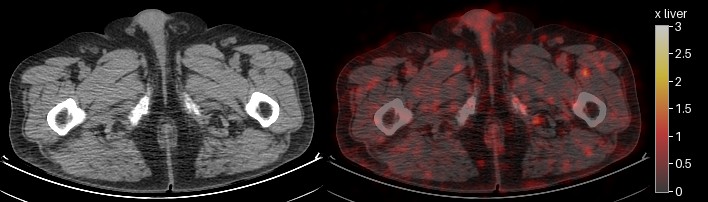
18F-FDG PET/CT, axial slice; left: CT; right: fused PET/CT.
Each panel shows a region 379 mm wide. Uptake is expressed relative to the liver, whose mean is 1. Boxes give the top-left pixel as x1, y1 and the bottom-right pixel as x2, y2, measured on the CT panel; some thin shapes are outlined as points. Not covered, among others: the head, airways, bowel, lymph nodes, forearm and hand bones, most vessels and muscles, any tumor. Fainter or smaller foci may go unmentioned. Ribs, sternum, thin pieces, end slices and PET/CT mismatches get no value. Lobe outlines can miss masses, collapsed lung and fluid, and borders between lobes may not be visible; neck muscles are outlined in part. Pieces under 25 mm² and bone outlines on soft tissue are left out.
Pelvis.
Left gluteus maximus x1=199 y1=130 x2=280 y2=174: mean uptake 0.2 times the liver's. The right gluteus maximus is at x1=52 y1=135 x2=146 y2=178, mean uptake 0.2 times the liver's. Left ischium: x1=185 y1=97 x2=198 y2=113. Right ischium: x1=130 y1=96 x2=148 y2=123. Left femur, x1=247 y1=92 x2=278 y2=126, mean uptake 0.2 times the liver's. Right femur x1=47 y1=98 x2=84 y2=134: mean uptake 0.3 times the liver's.